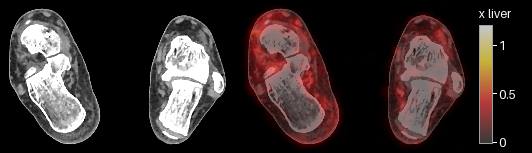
PET/CT with FDG, axial slice; left: CT; right: fused PET/CT.
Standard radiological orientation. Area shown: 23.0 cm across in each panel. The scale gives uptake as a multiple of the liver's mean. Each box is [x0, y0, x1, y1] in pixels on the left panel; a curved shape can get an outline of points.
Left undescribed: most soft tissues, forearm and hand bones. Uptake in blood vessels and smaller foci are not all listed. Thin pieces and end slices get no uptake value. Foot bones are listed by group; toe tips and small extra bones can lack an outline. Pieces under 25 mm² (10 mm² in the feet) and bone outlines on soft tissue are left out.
Ankle or foot level.
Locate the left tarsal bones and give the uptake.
At [159, 34, 209, 138]; about 0.1 x liver.
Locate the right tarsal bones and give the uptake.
At [21, 22, 84, 132]; about 0.1 x liver.
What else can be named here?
Left fibula: [210, 70, 223, 90]